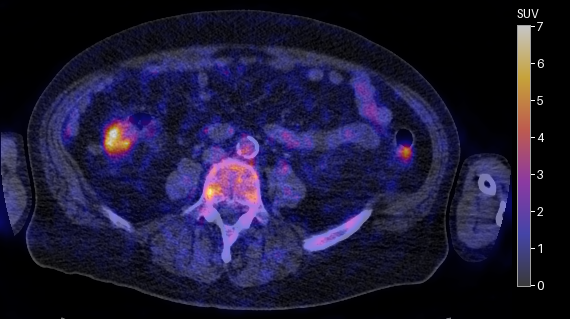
18F-FDG PET/CT, axial view; PET fused with CT.
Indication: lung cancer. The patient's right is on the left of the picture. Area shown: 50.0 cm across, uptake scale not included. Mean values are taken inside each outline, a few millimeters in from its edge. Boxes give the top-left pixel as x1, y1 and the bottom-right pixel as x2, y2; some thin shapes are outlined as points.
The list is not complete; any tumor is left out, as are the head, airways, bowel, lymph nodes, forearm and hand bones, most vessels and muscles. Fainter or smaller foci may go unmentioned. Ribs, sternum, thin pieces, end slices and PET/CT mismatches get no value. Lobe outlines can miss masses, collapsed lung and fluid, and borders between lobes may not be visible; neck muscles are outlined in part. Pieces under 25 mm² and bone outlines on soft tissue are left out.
Lower abdomen, at the iliac crests.
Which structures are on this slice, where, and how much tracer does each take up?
[{"structure": "aorta", "location": "x1=237 y1=137 x2=257 y2=156", "uptake": "SUVmean 2.6"}, {"structure": "inferior vena cava", "location": "x1=203 y1=146 x2=223 y2=162", "uptake": "SUVmean 1.5"}, {"structure": "left deep back muscles", "location": "x1=235 y1=229 x2=300 y2=284", "uptake": "SUVmean 0.8"}, {"structure": "right deep back muscles", "location": "x1=154 y1=223 x2=219 y2=279", "uptake": "SUVmean 0.9"}, {"structure": "left psoas", "location": "x1=268 y1=166 x2=303 y2=205", "uptake": "SUVmean 1.3"}, {"structure": "right psoas", "location": "x1=169 y1=160 x2=200 y2=197", "uptake": "SUVmean 1.1"}, {"structure": "left ilium", "location": "outline 366,208 371,209 370,216 344,239 319,250 303,248 304,238 330,231", "uptake": "SUVmean 1.9"}, {"structure": "right ilium", "location": "outline 100,205 106,206 128,221 133,231 115,227 101,211"}, {"structure": "vertebra", "location": "outline 228,160 251,166 256,172 260,202 267,212 267,220 261,222 256,216 252,217 248,228 241,230 231,243 228,248 230,259 224,262 221,229 203,214 197,219 193,214 183,212 200,199 206,177 214,166", "uptake": "SUVmean 3.2"}]
There is also increased uptake at x1=104 y1=124 x2=130 y2=152 and x1=402 y1=147 x2=409 y2=157 (highest among them: peak above SUV 7, the top of the scale), outside the named organs.